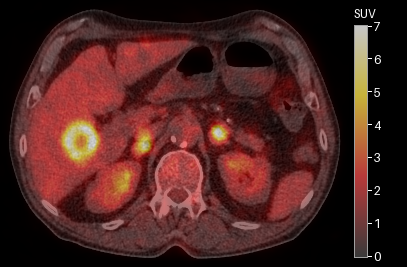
PET/CT with FDG, axial slice; fused image.
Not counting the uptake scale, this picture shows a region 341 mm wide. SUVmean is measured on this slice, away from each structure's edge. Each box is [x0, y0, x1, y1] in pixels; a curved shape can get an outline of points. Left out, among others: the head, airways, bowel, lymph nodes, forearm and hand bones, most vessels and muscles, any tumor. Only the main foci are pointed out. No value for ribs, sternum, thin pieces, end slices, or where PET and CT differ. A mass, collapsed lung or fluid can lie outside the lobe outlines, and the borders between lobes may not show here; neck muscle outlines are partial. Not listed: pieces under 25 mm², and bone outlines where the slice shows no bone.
Abdomen.
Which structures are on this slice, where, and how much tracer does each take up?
Left adrenal, [208, 129, 228, 145], overlapped by the focus. Right adrenal, [131, 141, 146, 156], overlapped by the focus. Left kidney [217, 152, 272, 204]: mean SUV 2.2, similar to the liver. Right kidney, [85, 161, 141, 213], mean SUV 2.8, above the liver. Liver outline 174,40 190,40 196,44 137,77 132,84 126,84 121,104 115,110 94,114 95,124 83,110 83,115 65,120 57,134 60,150 68,161 83,168 101,148 99,131 127,131 133,127 139,109 153,109 147,122 127,138 127,144 116,159 88,174 58,201 48,201 32,179 28,132 32,115 52,81 92,46 104,46 113,68 117,46 123,41 155,43: mean SUV 2.0. Pancreas, [234, 129, 264, 150], mean SUV 1.6, below the liver. The spleen is at [270, 171, 313, 219], mean SUV 1.8, similar to the liver. Stomach with its contents, [153, 41, 275, 100], mean SUV 0.6, well below the liver. Aorta, [169, 120, 199, 144], mean SUV 1.8, similar to the liver. IVC at [136, 123, 161, 140]. The portal or splenic vein is at [105, 114, 135, 131] and [217, 120, 232, 133]. The left paraspinal muscles are at [185, 214, 256, 247], mean SUV 0.8. Right paraspinal muscles [99, 214, 172, 245]: mean SUV 0.8. Vertebra, [148, 151, 207, 217], mean SUV 1.9. The right ribs are at [28, 85, 39, 105] and [20, 134, 25, 156] and [42, 200, 56, 214] and [102, 220, 123, 228]. The left ribs are at [305, 92, 318, 108] and [320, 129, 325, 148] and [302, 191, 312, 207] and [233, 222, 259, 229].
On PET there is increased uptake at [118, 172, 129, 190], in or next to the right kidney (SUV up to 4.7 here).
There is a focus of increased uptake at the edge of the left adrenal (peak above the display maximum of SUV 7), at [212, 125, 225, 140]. There is a focus of increased uptake over the right adrenal (SUV up to 6.6 here), at [138, 134, 150, 151].
There is increased uptake at [62, 121, 98, 160] (peak above the display maximum of SUV 7).